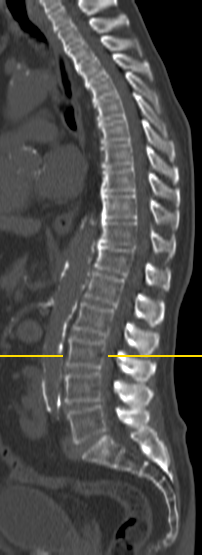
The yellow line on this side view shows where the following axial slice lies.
The line crosses the L3 vertebral body.
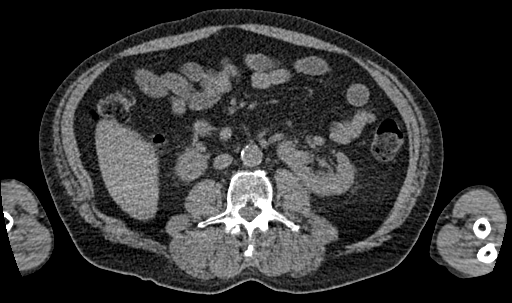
Transverse CT slice, soft-tissue window.
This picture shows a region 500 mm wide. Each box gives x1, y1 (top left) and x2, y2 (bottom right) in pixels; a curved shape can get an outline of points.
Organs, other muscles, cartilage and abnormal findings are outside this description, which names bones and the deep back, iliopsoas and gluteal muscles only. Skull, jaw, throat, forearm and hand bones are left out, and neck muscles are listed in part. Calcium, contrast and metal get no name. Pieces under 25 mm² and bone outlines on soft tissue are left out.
| Structure | Location |
|---|---|
| part of L2 | x1=246 y1=246 x2=251 y2=254 |
| L3 vertebra | outline 258,170 271,184 271,208 293,222 297,229 277,218 269,218 267,226 255,226 250,235 243,223 235,223 228,229 225,221 198,226 200,222 226,211 231,179 237,173 |
| left deep back muscles | x1=257 y1=227 x2=320 y2=274 |
| right deep back muscles | x1=174 y1=227 x2=245 y2=275 |
| left psoas | x1=275 y1=170 x2=308 y2=214 |
| right psoas | x1=188 y1=179 x2=220 y2=215 |